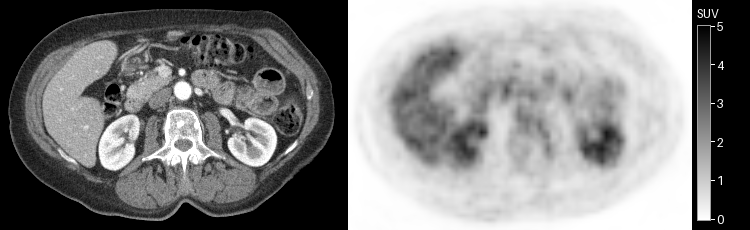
18F-FDG PET/CT, axial slice; left: CT; right: PET, darker meaning more uptake.
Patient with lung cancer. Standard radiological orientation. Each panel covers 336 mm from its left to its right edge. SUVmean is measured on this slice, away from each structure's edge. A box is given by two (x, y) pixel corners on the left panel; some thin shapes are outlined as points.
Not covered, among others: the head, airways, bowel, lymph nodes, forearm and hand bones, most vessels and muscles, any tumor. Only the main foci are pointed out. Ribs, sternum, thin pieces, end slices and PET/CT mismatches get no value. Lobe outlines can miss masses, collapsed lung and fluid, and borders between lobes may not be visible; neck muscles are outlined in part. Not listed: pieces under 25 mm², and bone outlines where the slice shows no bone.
The slice passes through the abdomen.
Left kidney (227, 117)-(275, 165): SUVmean about 3.4. Right kidney, (99, 114)-(138, 168), SUVmean about 3.3. The liver is at (42, 40)-(117, 167), SUVmean about 2.8. The pancreas is at (132, 73)-(168, 96), SUVmean about 2.1. Aorta, (173, 82)-(191, 99), SUVmean about 2.2. Inferior vena cava, (149, 89)-(169, 107), SUVmean about 2.1. Left deep back muscles, (190, 160)-(252, 199), SUVmean about 0.7. Right deep back muscles (118, 163)-(180, 204): SUVmean about 0.8. The left psoas is at (203, 113)-(222, 148), SUVmean about 1.0. The right psoas is at (144, 117)-(157, 150), SUVmean about 0.6. Vertebrae (parts of two levels) outline (173, 109) (192, 111) (197, 117) (203, 144) (223, 158) (209, 155) (199, 159) (190, 152) (185, 170) (178, 153) (173, 153) (168, 161) (143, 159) (166, 144) (167, 114) and (190, 154)-(197, 162) and (172, 156)-(178, 162): SUVmean about 2.1. The right rib is at (58, 149)-(78, 165). Left rib at (286, 142)-(297, 152).